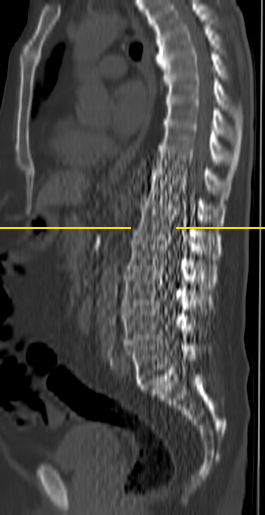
Sagittal CT along the spine; the yellow line, broken over the vertebra, marks the level of the next picture.
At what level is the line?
The line crosses the L1 vertebral body.
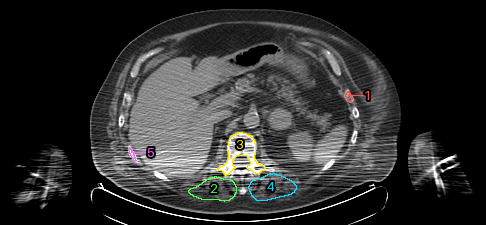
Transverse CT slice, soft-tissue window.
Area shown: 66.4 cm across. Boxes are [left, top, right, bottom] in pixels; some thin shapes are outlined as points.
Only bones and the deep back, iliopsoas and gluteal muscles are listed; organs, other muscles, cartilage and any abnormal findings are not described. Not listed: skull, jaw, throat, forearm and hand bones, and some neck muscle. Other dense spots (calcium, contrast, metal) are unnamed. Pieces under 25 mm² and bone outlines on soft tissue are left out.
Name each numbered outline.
1: left 8th rib
2: right deep back muscles
3: L1 vertebra
4: left deep back muscles
5: right 10th rib
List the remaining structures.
Part of T12: [240, 189, 244, 193]
Left 9th rib: [353, 108, 358, 116]
Left 10th rib: [352, 131, 356, 142]
Left 11th rib: [323, 160, 333, 169]
Right 8th rib: [123, 94, 129, 103]
Right 9th rib: [119, 116, 123, 126]
Right 11th rib: [154, 171, 166, 179]
Right psoas: [218, 151, 221, 158]